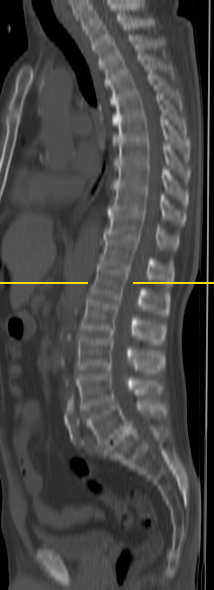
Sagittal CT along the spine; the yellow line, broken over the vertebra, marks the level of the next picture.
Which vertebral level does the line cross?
The line runs through the body of L1.
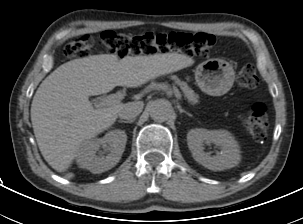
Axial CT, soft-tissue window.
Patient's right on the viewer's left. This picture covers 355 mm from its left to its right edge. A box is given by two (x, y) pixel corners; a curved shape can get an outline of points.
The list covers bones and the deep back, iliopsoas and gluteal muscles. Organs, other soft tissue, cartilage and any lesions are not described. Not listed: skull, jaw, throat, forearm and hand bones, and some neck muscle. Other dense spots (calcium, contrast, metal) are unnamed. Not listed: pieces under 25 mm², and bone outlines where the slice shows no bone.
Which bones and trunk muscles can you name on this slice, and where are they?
Labeled structures:
- Part of T12: (147, 181)-(158, 191) and (157, 167)-(164, 172)
- L1 vertebra: (136, 125)-(176, 176)
- Left 9th rib: (271, 85)-(277, 96)
- Left 10th rib: (274, 124)-(280, 139)
- Left 11th rib: (239, 173)-(253, 181)
- Left 12th rib: (200, 178)-(218, 183)
- Right 9th rib: (27, 84)-(32, 97)
- Right 11th rib: (52, 175)-(67, 183)
- Right 12th rib: (99, 177)-(113, 182)
- Left deep back muscles: (161, 173)-(217, 200)
- Right deep back muscles: (89, 173)-(147, 199)